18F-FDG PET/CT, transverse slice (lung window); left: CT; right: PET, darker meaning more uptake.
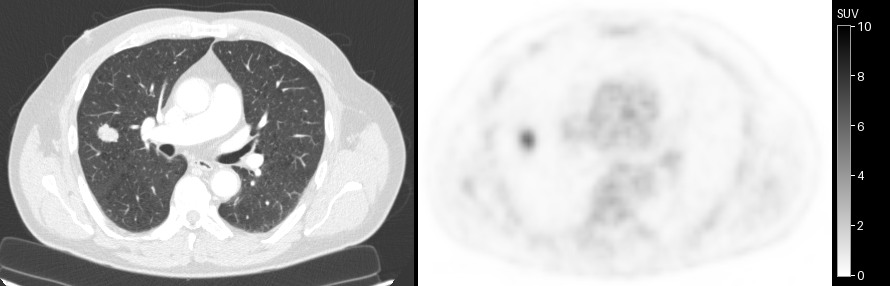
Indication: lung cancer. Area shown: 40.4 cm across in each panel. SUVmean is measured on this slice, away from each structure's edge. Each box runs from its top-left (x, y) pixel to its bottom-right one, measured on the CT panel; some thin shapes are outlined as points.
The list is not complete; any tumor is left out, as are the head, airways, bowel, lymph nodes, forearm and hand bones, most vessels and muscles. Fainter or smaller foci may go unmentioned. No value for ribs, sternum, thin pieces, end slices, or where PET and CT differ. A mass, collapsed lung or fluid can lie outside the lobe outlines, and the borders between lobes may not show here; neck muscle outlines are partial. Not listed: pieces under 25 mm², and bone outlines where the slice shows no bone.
Chest.
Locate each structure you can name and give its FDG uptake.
Outlined structures:
- Left lower lobe: (219, 165) to (304, 232); SUVmean 0.5
- Right lower lobe: (94, 152) to (187, 232); SUVmean 0.4
- Left upper lobe: (213, 39) to (324, 186); SUVmean 0.3
- Right upper lobe: (77, 38) to (213, 195); SUVmean 0.3
- Aorta: (176, 82) to (209, 112) and (211, 170) to (238, 197); SUVmean 1.8
- Pulmonary artery: (151, 84) to (239, 144) and (251, 156) to (261, 166); SUVmean 1.9
- Left deep back muscles: (196, 232) to (238, 258); SUVmean 0.7
- Right deep back muscles: (148, 232) to (187, 260); SUVmean 1.0
- Left scapula: (305, 182) to (360, 234)
- Right scapula: outline (48, 175) (53, 176) (57, 191) (64, 203) (75, 213) (79, 222) (92, 229) (91, 233) (79, 225) (61, 200) (43, 185) (42, 180)
- Sternum: (190, 22) to (225, 36)
- Vertebrae (parts of two levels): outline (188, 177) (197, 178) (204, 185) (210, 197) (205, 216) (224, 232) (224, 238) (197, 226) (200, 213) (195, 209) (184, 215) (188, 226) (181, 225) (169, 237) (161, 238) (180, 216) (174, 195) (180, 181) and (190, 233) to (194, 248); SUVmean 2.0
- Right ribs: (114, 41) to (129, 51) and (76, 75) to (87, 100) and (69, 127) to (76, 154) and outline (80, 178) (87, 187) (88, 194) (92, 198) (93, 203) (101, 213) (105, 226) (122, 238) (130, 238) (119, 238) (106, 234) (105, 230) (97, 223) (83, 200) (79, 184) and outline (172, 206) (177, 213) (174, 221) (159, 237) (142, 239) (141, 236) (153, 232) (167, 221)
- Left ribs: (277, 42) to (313, 69) and (325, 113) to (332, 141) and (316, 162) to (326, 188) and (208, 206) to (236, 237) and outline (302, 206) (298, 220) (281, 237) (275, 241) (262, 241) (270, 238)
Focal uptake in the right lung field, in or next to the right upper lobe, at (103, 131) to (115, 148): peak SUV 5.6 in this picture.